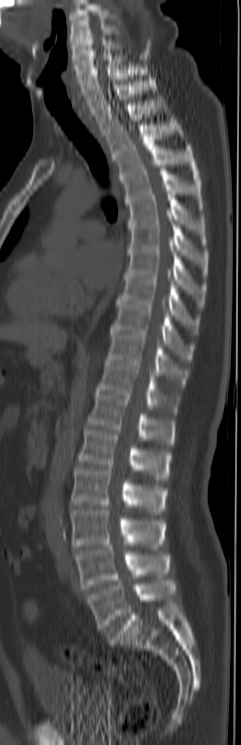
Sagittal CT following the curve of the spine, bone window.
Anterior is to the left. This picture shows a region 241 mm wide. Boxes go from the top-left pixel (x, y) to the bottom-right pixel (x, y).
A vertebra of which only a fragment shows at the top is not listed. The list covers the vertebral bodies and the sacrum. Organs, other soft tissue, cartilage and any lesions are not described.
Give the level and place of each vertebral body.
The vertebral bodies shown are:
C3: (71, 20) to (89, 39)
C4: (72, 40) to (91, 56)
C5: (75, 55) to (93, 74)
C6: (81, 74) to (97, 90)
C7: (87, 93) to (104, 110)
T1: (96, 109) to (117, 131)
T2: (108, 129) to (128, 151)
T3: (118, 150) to (142, 174)
T4: (123, 175) to (150, 199)
T5: (130, 200) to (157, 220)
T6: (131, 225) to (159, 249)
T7: (129, 250) to (159, 275)
T8: (124, 279) to (155, 304)
T9: (116, 305) to (150, 331)
T10: (109, 335) to (144, 364)
T11: (102, 365) to (135, 394)
T12: (89, 395) to (127, 429)
L1: (81, 430) to (116, 464)
L2: (73, 470) to (109, 504)
L3: (71, 510) to (109, 544)
L4: (76, 550) to (116, 585)
L5: (89, 585) to (127, 625)
Sacrum and coccyx: (109, 610) to (199, 729)